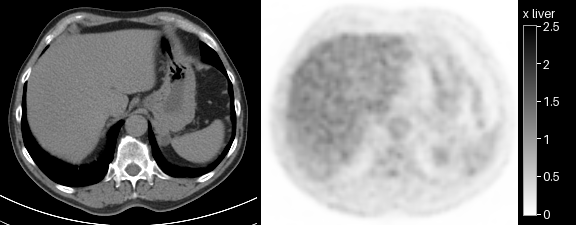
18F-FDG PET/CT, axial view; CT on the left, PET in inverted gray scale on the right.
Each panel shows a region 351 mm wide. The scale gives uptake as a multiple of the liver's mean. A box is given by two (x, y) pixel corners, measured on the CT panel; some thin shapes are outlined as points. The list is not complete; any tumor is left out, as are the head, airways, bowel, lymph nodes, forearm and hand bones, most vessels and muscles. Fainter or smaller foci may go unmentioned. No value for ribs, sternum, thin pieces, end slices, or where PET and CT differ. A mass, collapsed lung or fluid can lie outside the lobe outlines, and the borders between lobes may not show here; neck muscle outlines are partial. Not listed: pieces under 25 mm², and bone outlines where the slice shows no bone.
Lower chest and upper abdomen.
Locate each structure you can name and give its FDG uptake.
The liver is at (27, 29)-(158, 161), here 1.0 times the whole liver's mean. The left lower lobe is at outline (229, 80) (235, 121) (233, 139) (228, 151) (214, 168) (204, 174) (193, 177) (168, 175) (153, 156) (149, 139) (149, 124) (155, 144) (166, 162) (178, 167) (205, 168) (216, 161) (232, 138) and (221, 69)-(226, 74). The right lower lobe is at outline (25, 84) (24, 114) (27, 129) (42, 151) (65, 164) (79, 167) (95, 162) (107, 150) (110, 130) (122, 121) (116, 135) (113, 157) (101, 179) (83, 186) (68, 186) (54, 181) (42, 172) (29, 154) (23, 138) (22, 103), mean uptake 0.5 times the liver's. Left upper lobe at (200, 42)-(223, 70). Spleen (172, 120)-(222, 162): mean uptake 0.5 times the liver's. Stomach (142, 34)-(195, 131): mean uptake 0.5 times the liver's. The aorta is at (125, 114)-(147, 135), mean uptake 0.8 times the liver's. Inferior vena cava: (107, 105)-(117, 114). Left deep back muscles (138, 181)-(189, 199): mean uptake 0.3 times the liver's. Right deep back muscles (81, 183)-(130, 204): mean uptake 0.3 times the liver's. Vertebra, (114, 139)-(152, 186), mean uptake 0.7 times the liver's. The right ribs are at (22, 69)-(30, 82) and (16, 106)-(20, 121) and (22, 147)-(33, 164) and (105, 164)-(115, 180) and (56, 185)-(73, 192). Left ribs: (206, 37)-(216, 48) and (227, 71)-(234, 82) and (235, 100)-(239, 114) and (229, 139)-(236, 155) and (151, 162)-(168, 178) and (198, 172)-(213, 181).